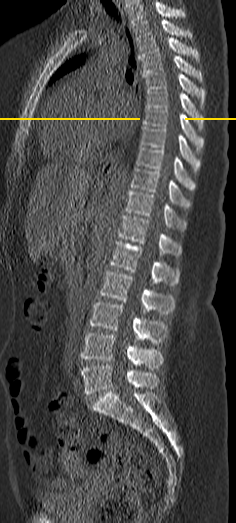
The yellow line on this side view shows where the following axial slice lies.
Level: T7.
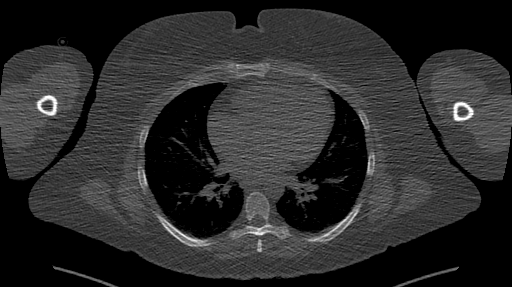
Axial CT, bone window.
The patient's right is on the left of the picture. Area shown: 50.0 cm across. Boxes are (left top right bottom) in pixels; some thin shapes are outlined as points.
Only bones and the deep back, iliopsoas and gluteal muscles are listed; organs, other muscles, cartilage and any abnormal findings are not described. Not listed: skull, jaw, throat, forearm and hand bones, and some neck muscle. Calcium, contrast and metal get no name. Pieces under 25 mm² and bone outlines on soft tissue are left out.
Structures:
- Part of T6: (257 240 260 251)
- T7: (246 192 268 219) and (232 224 285 239)
- Left rib 4: (312 75 333 88)
- Left rib 5: (358 110 368 128)
- Left rib 6: (368 152 374 174)
- Left rib 7: outline 358,204 360,204 359,209 351,222 330,240 308,241 300,237 309,237 313,240 325,235 345,220 and (281 227 295 237)
- Right rib 5: (140 126 148 146)
- Right rib 6: (138 167 146 188)
- Right rib 7: outline 155,213 192,240 206,243 207,240 220,239 208,245 188,245 167,231
- Sternum: (234 64 265 76)
- Left humerus: (452 101 474 121)
- Right humerus: (36 94 58 115)
- Left paraspinal muscles: (264 235 296 251)
- Right paraspinal muscles: (223 235 254 251)